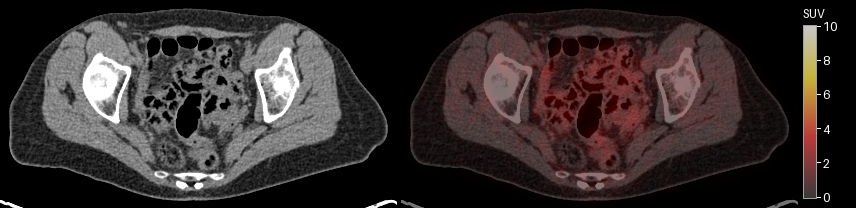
PET/CT with FDG, axial view; CT on the left, PET fused with CT on the right.
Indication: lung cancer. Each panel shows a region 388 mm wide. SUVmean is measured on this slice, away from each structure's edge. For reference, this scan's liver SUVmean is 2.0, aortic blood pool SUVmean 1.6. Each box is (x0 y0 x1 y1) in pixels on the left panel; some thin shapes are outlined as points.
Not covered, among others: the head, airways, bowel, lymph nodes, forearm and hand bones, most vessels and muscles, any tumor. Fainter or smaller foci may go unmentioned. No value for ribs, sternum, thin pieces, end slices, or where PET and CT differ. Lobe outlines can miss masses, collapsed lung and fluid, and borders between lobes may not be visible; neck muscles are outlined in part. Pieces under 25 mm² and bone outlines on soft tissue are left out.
Pelvis.
Left external iliac or femoral artery: (244 46 253 56). Right external iliac or femoral artery: (129 43 137 51). The left external iliac or femoral vein is at (240 55 251 73). The right external iliac or femoral vein is at (134 52 142 67). Left gluteus maximus outline 334,100 337,120 330,134 280,151 251,170 234,174 235,163 255,144 281,129 310,120: mean SUV 0.5. The right gluteus maximus is at outline 47,100 61,111 94,121 131,146 150,166 153,177 144,176 105,151 55,133 44,116, mean SUV 0.5. The left gluteus medius is at (288 46 334 122), mean SUV 0.7. Right gluteus medius (46 52 73 110): mean SUV 0.7. Left gluteus minimus, outline 301,46 307,49 311,82 299,107 288,116 286,114 300,82 298,49, mean SUV 0.7. Right gluteus minimus: outline 75,57 79,58 80,87 90,108 78,100 67,80. Left iliopsoas muscle, (252 29 291 65), mean SUV 0.7. Right iliopsoas muscle, (92 27 130 62), mean SUV 0.8. Left iliac bone and acetabulum, (255 48 297 122), mean SUV 0.9. The right iliac bone and acetabulum are at (83 54 130 122), mean SUV 0.7. Sacrum at (175 172 222 188) and (155 171 168 177).